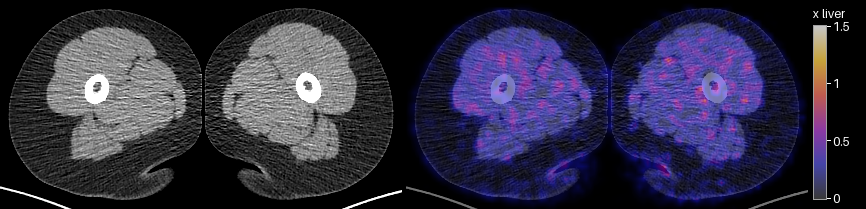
PET/CT with FDG, axial slice; CT on the left, PET fused with CT on the right.
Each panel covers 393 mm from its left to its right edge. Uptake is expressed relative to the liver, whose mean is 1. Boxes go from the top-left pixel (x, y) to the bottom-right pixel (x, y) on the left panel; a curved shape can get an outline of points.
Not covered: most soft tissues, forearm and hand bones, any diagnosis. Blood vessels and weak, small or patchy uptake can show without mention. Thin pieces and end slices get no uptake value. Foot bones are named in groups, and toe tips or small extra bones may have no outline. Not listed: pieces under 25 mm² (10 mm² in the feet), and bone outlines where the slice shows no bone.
The slice passes through the thighs.
Left gluteus maximus (306, 124) to (333, 155): mean uptake 0.3 times the liver's. Right gluteus maximus (78, 125) to (110, 155): mean uptake 0.3 times the liver's. The left femur is at (295, 72) to (321, 102), mean uptake 0.3 times the liver's. Right femur (84, 74) to (109, 104): mean uptake 0.3 times the liver's.